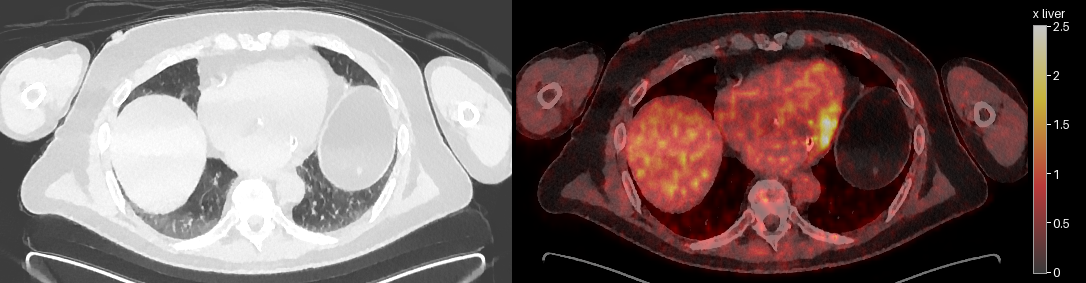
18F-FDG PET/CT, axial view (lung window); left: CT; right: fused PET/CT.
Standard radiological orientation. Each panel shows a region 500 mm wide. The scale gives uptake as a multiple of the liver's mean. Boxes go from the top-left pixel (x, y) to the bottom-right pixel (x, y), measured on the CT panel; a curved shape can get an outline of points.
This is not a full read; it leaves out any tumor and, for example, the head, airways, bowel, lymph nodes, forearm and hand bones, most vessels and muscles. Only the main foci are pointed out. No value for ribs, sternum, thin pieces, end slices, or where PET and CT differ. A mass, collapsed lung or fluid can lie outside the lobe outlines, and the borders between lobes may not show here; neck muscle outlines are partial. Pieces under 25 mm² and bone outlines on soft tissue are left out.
Lower chest and upper abdomen.
Anatomy and uptake:
Liver: (110, 96) to (206, 213); here 1.0 times the whole liver's mean
Left lower lobe: (293, 153) to (397, 233); mean uptake 0.2 times the liver's
Right lower lobe: outline (207, 159) (220, 159) (237, 173) (226, 191) (217, 222) (209, 230) (192, 238) (170, 238) (147, 225) (133, 212) (130, 205) (152, 216) (165, 216) (183, 208) (201, 181); mean uptake 0.3 times the liver's
Right middle lobe: (123, 57) to (198, 110); mean uptake 0.2 times the liver's
Left upper lobe: (318, 47) to (377, 86); mean uptake 0.1 times the liver's
Myocardium: outline (300, 60) (314, 60) (322, 66) (330, 81) (330, 93) (319, 131) (305, 147) (297, 148) (311, 127) (321, 97) (321, 78) (313, 67) (306, 65) (294, 71) (259, 120) (255, 111) (280, 75); mean uptake 1.2 times the liver's
Left atrium: (231, 128) to (290, 170); mean uptake 0.8 times the liver's
Right atrium: (198, 86) to (251, 148); mean uptake 0.8 times the liver's
Left ventricle: (260, 66) to (320, 147); mean uptake 0.9 times the liver's
Right ventricle: (228, 60) to (296, 113); mean uptake 0.7 times the liver's
Aorta: (276, 173) to (304, 201); mean uptake 0.8 times the liver's
Left deep back muscles: (263, 235) to (308, 257); mean uptake 0.5 times the liver's
Right deep back muscles: (211, 238) to (254, 259); mean uptake 0.6 times the liver's
Left humerus: (457, 100) to (479, 127); mean uptake 0.2 times the liver's
Right humerus: (21, 82) to (45, 107); mean uptake 0.3 times the liver's
Sternum: (242, 37) to (266, 50)
Vertebrae (parts of two levels): (233, 180) to (275, 230) and (245, 236) to (264, 250); mean uptake 0.6 times the liver's
Right ribs: (158, 55) to (174, 68) and (112, 83) to (130, 107) and (98, 124) to (110, 151) and outline (109, 172) (116, 180) (120, 194) (125, 201) (126, 216) (118, 208) (111, 189) (107, 185) (106, 178) and outline (231, 210) (235, 212) (237, 220) (224, 235) (197, 247) (173, 247) (176, 243) (208, 233)
Left ribs: (331, 41) to (354, 59) and (381, 81) to (397, 108) and (397, 126) to (408, 154) and outline (391, 180) (394, 180) (394, 182) (390, 196) (385, 201) (384, 207) (368, 224) (372, 208) and outline (277, 207) (291, 224) (337, 241) (313, 242) (288, 232) (273, 217)